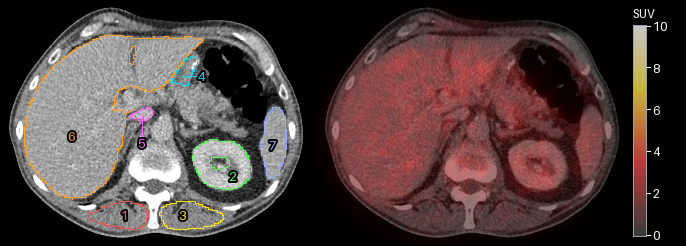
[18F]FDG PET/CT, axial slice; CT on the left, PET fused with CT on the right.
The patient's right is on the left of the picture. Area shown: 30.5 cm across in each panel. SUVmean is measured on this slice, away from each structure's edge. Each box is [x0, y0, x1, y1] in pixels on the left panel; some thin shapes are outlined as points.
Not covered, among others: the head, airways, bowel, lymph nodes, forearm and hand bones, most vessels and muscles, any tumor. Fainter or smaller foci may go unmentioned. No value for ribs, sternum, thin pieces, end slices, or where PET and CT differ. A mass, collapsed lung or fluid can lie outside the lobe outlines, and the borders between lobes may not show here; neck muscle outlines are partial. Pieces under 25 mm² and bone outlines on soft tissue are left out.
The slice passes through the abdomen.
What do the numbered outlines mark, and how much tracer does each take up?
1: right deep back muscles, SUVmean 0.8
2: left kidney, SUVmean 2.0, similar to the liver
3: left deep back muscles, SUVmean 0.8
4: stomach, SUVmean 1.6, below the liver
5: inferior vena cava
6: liver, SUVmean 1.9
7: spleen, SUVmean 1.7, similar to the liver
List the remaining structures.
Left adrenal gland: [181, 127, 205, 137]
Right adrenal gland: [119, 123, 140, 157]
Pancreas: [169, 83, 202, 118] and [219, 121, 246, 135]; SUVmean 1.8, similar to the liver
Aorta: [150, 119, 172, 140]; SUVmean 1.4, below the liver
Portal and splenic vein: [112, 90, 151, 111] and [189, 115, 198, 123]
Left psoas: [181, 172, 186, 183]
Right psoas: [119, 170, 129, 186]
Vertebra: [129, 161, 178, 182] and outline 141,190 149,195 168,192 169,199 159,203 155,212 158,224 155,228 149,226 149,204 145,200 138,199
Right ribs: [49, 49, 60, 62] and [30, 76, 37, 88] and [16, 121, 21, 137] and [33, 175, 45, 188] and [78, 204, 94, 208]
Left ribs: [280, 84, 286, 97] and [289, 123, 294, 137] and [267, 181, 277, 194] and [224, 204, 240, 209]